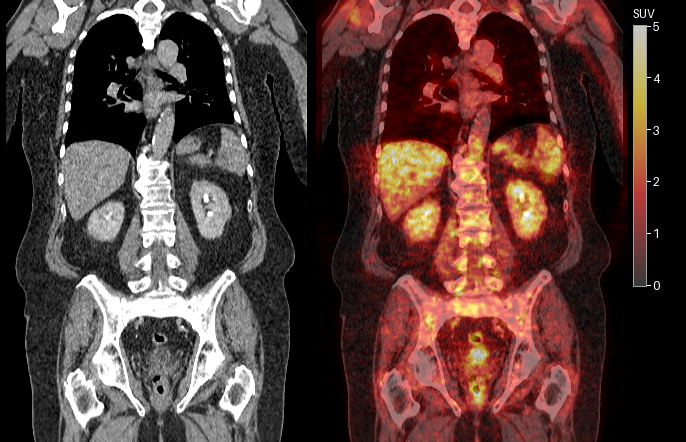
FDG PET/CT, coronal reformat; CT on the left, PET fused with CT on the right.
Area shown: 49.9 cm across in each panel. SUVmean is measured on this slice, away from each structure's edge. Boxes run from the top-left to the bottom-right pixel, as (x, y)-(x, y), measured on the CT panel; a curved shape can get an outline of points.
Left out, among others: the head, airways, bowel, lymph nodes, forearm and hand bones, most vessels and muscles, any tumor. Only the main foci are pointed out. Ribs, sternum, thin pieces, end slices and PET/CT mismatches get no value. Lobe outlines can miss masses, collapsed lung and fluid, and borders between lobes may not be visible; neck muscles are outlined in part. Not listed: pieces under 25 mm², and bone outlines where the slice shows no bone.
The plane lies in the back part of the trunk.
The left kidney is at (190, 180)-(231, 239), SUVmean about 3.3. The right kidney is at (87, 200)-(123, 241), SUVmean about 3.3. Liver (63, 140)-(130, 220): SUVmean about 2.7 away from the foci. Left lower lobe, (172, 77)-(232, 141), SUVmean about 0.5. Right lower lobe (65, 82)-(144, 156) and (126, 84)-(140, 98) and (115, 77)-(123, 81): SUVmean about 0.7. Right middle lobe: (73, 82)-(104, 91). The left upper lobe is at (159, 13)-(223, 80), SUVmean about 0.5. Right upper lobe, (73, 15)-(142, 83), SUVmean about 0.6. Spleen (214, 127)-(245, 175) and (190, 155)-(209, 166): SUVmean about 2.9. The stomach is at (176, 137)-(201, 154), SUVmean about 2.6; in or next to it: peak SUV 4.1 in this picture. Left atrium at (149, 96)-(158, 104). Aorta (152, 107)-(174, 158) and (157, 39)-(177, 65): SUVmean about 1.8. The portal and splenic vein is at (207, 150)-(212, 156). The pulmonary artery is at (169, 64)-(185, 80), SUVmean about 2.1. The left gluteus medius is at (224, 283)-(255, 360), SUVmean about 1.1. The right gluteus medius is at (61, 288)-(90, 374), SUVmean about 1.2. Left gluteus minimus at outline (218, 315) (221, 317) (225, 340) (234, 359) (229, 359) (220, 345) (218, 333) (216, 332) (216, 318). Right gluteus minimus outline (96, 317) (101, 320) (99, 344) (90, 362) (81, 368) (77, 368) (90, 345): SUVmean about 1.4. Left psoas (176, 210)-(196, 271): SUVmean about 1.6. The left iliacus is at (202, 287)-(206, 291). The right psoas is at (119, 212)-(139, 272), SUVmean about 2.1 outside the focus. Left ilium, acetabulum and ischium, outline (226, 270) (234, 273) (234, 280) (221, 294) (215, 305) (215, 314) (213, 315) (215, 340) (224, 357) (213, 369) (211, 377) (196, 388) (182, 411) (177, 413) (176, 406) (178, 401) (190, 389) (192, 369) (197, 348) (200, 344) (200, 335) (195, 329) (197, 300) (199, 296) (203, 298) (210, 291), SUVmean about 1.5. Right ilium, acetabulum and ischium, outline (89, 273) (95, 275) (97, 282) (112, 298) (118, 298) (118, 301) (121, 302) (121, 330) (117, 344) (125, 367) (128, 387) (132, 396) (142, 405) (143, 415) (136, 411) (136, 406) (131, 402) (125, 390) (116, 385) (104, 383) (103, 369) (94, 362) (94, 354) (102, 338) (103, 315) (90, 290) (81, 284) (76, 287) (82, 277), SUVmean about 1.6. The sacrum is at (122, 296)-(196, 325), SUVmean about 2.6. The left femur is at (219, 365)-(254, 419) and (215, 365)-(219, 370), SUVmean about 0.7. Right femur, (64, 363)-(107, 426), SUVmean about 0.8. The left humerus is at (244, 0)-(259, 16), SUVmean about 0.9. Left scapula (216, 0)-(250, 23): SUVmean about 1.2. The right scapula is at (52, 0)-(76, 33), SUVmean about 1.1. Vertebrae (parts of 10 levels) (134, 0)-(147, 6) and (152, 0)-(163, 6) and (134, 7)-(162, 31) and (141, 30)-(157, 46) and (136, 155)-(153, 169) and (135, 165)-(168, 186) and (136, 185)-(172, 207) and (141, 210)-(174, 229) and (143, 232)-(173, 246) and (136, 255)-(149, 269) and (167, 255)-(179, 267) and (129, 277)-(149, 291) and (169, 277)-(184, 289) and (149, 281)-(173, 295): SUVmean about 2.6. Right ribs at (96, 9)-(137, 21) and (80, 32)-(85, 38) and (70, 51)-(74, 57) and (68, 66)-(72, 72) and (66, 82)-(70, 93) and (65, 103)-(69, 111) and (63, 122)-(67, 134) and (60, 146)-(64, 158) and (58, 172)-(62, 184) and (61, 204)-(64, 216). The left ribs are at (161, 11)-(168, 18) and (192, 13)-(205, 21) and (214, 28)-(220, 36) and (222, 45)-(227, 51) and (224, 58)-(229, 66) and (226, 73)-(231, 83) and (230, 92)-(234, 102) and (235, 112)-(239, 123) and (241, 135)-(246, 147) and (247, 167)-(252, 175) and (247, 200)-(250, 211).
Increased uptake in or close to the left kidney lies at (196, 185)-(207, 198) and (205, 208)-(219, 227); brightest of these: peak over SUV 5, where the scale ends. Increased uptake in or close to the right kidney lies at (93, 219)-(104, 222), (99, 225)-(110, 231) and (104, 208)-(114, 214); brightest of these: peak over SUV 5, where the scale ends.
A focus of increased uptake lies in the liver, at (72, 148)-(81, 164); peak over SUV 5, where the scale ends. A focus of increased uptake lies in the liver, at (111, 154)-(126, 166); peak over SUV 5, where the scale ends. There is a focus of increased uptake in the liver (peak over SUV 5, where the scale ends), at (105, 170)-(115, 175). There is a focus of increased uptake in the liver (peak over SUV 5, where the scale ends), at (82, 144)-(107, 166). There is a focus of increased uptake in the liver (peak SUV 4.9 in this picture), at (113, 152)-(118, 156). Focal uptake in the right psoas, at (135, 232)-(137, 235): peak SUV 4.8 in this picture.
Further areas of uptake in the abdomen or pelvis: (155, 348)-(170, 362) and (158, 391)-(164, 402); brightest of these: peak over SUV 5, where the scale ends.